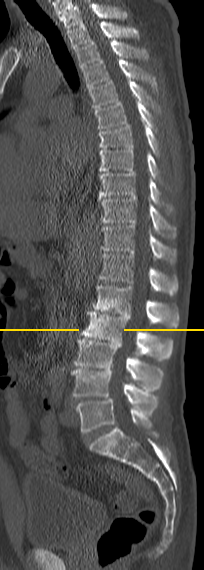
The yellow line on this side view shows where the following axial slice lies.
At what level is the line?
The slice is at L2.
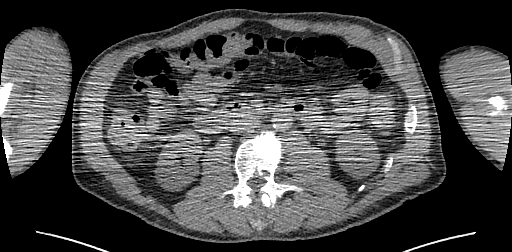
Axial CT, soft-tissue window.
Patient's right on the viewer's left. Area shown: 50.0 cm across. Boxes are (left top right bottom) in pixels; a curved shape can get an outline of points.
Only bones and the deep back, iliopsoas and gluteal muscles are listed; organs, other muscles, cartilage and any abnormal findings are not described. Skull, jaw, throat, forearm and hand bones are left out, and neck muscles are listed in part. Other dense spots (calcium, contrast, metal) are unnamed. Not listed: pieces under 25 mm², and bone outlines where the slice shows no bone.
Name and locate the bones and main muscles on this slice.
Part of L1: (261 194 270 205) and (243 197 250 205). The L2 vertebra is at (224 133 299 205). Left 10th rib: (406 106 416 132). The left 11th rib is at (386 159 391 170). Left deep back muscles at (266 193 342 230). Right deep back muscles at (178 200 254 233). Left psoas: (288 137 327 181). Right psoas at (203 142 233 190).